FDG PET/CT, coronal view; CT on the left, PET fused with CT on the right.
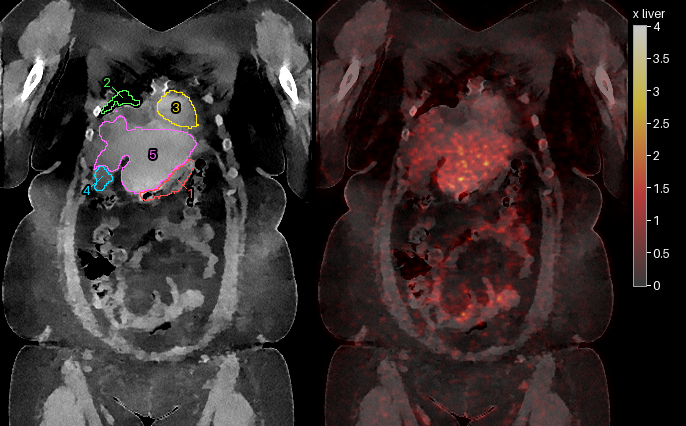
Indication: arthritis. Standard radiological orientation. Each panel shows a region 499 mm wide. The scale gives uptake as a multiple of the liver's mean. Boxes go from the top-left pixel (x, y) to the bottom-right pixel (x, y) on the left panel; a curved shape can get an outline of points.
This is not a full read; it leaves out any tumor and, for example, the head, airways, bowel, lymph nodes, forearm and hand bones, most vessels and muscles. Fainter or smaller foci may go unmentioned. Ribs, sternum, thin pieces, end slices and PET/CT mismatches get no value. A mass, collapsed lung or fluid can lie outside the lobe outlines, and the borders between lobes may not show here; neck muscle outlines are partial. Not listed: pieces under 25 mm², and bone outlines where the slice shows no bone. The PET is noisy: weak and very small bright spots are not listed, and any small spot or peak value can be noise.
The plane lies in the front part of the trunk.
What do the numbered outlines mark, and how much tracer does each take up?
1: stomach, mean uptake 0.5 times the liver's
2: right middle lobe
3: right ventricle, mean uptake 0.5 times the liver's
4: gallbladder, mean uptake 0.5 times the liver's
5: liver, mean uptake on this slice 1.0 times the whole liver's mean
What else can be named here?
Left humerus: (280, 65) to (298, 103); mean uptake 0.4 times the liver's
Right humerus: (21, 59) to (42, 100); mean uptake 0.3 times the liver's
Right ribs: (93, 106) to (99, 115) and (85, 129) to (92, 139)
Left ribs: (216, 115) to (221, 124) and (223, 139) to (229, 149)